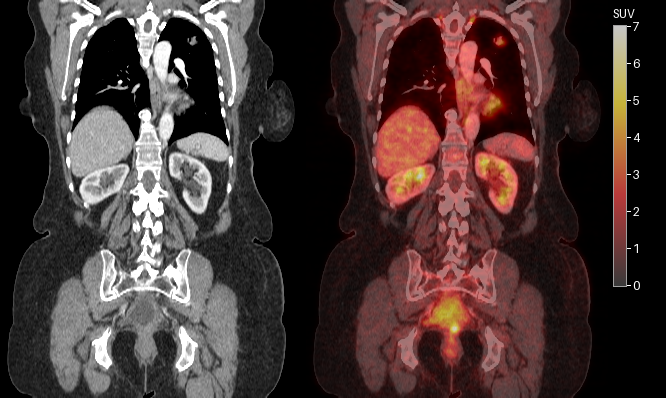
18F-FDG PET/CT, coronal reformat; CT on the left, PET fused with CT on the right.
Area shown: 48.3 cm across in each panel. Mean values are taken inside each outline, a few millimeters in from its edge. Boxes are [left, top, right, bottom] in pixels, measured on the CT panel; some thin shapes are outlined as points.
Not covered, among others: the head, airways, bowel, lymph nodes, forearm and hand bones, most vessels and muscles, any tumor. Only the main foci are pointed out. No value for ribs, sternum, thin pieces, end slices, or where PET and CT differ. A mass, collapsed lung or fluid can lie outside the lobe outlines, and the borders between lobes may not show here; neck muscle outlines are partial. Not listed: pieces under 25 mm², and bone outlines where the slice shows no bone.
The plane lies in the back part of the trunk.
The urinary bladder is at [127, 300, 151, 324], peak SUV 5.3 in this picture. Left kidney, [169, 152, 211, 213], SUVmean about 3.4, above the liver. Right kidney [79, 163, 128, 204]: SUVmean about 3.5, above the liver. Liver, [71, 107, 132, 177], SUVmean about 2.9. Left lower lobe [169, 71, 227, 144] and [169, 58, 173, 70]: SUVmean about 0.8, well below the liver. Right lower lobe [73, 53, 148, 138]: SUVmean about 0.9, well below the liver. Left upper lobe [159, 19, 217, 91]: SUVmean about 0.6, well below the liver. Right upper lobe, [82, 19, 137, 72], SUVmean about 0.6, well below the liver. The spleen is at [176, 133, 228, 160], SUVmean about 2.0, below the liver. The aorta is at [152, 41, 170, 83] and [159, 109, 173, 140], SUVmean about 2.3, below the liver. Pulmonary artery at [176, 60, 184, 68]. Left deep back muscles [157, 210, 184, 247] and [153, 0, 168, 16]: SUVmean about 1.0. The right deep back muscles are at [110, 205, 138, 262] and [129, 0, 145, 16], SUVmean about 0.9. Left gluteus maximus, [206, 283, 236, 389], SUVmean about 0.8. Right gluteus maximus [51, 276, 88, 386]: SUVmean about 0.7. The left gluteus medius is at [188, 253, 212, 307], SUVmean about 0.9. Right gluteus medius [83, 252, 102, 305]: SUVmean about 0.9. Left psoas at [164, 175, 170, 187]. The right psoas is at [129, 176, 132, 181]. The left ilium is at [171, 250, 189, 303], SUVmean about 1.3. Left ischium, [176, 327, 196, 371], SUVmean about 1.0. The right ilium is at [100, 250, 116, 299], SUVmean about 1.3. Right ischium [92, 329, 110, 367]: SUVmean about 1.1. Sacrum [113, 263, 173, 297]: SUVmean about 1.6. Left clavicle, [200, 0, 221, 12], SUVmean about 0.6. Right clavicle, [77, 0, 99, 14], SUVmean about 0.8. Left scapula, outline 207,9 213,13 223,9 225,13 226,37 234,69 235,83 231,104 228,101 232,91 232,81 226,43 218,28 212,23 206,22 205,11 and [222, 0, 239, 3], SUVmean about 0.9. Right scapula outline 74,11 77,11 77,12 79,13 80,15 85,15 87,11 89,11 90,13 92,13 93,16 92,17 92,22 90,24 90,25 84,25 83,27 81,27 80,29 78,29 74,37 72,39 72,42 71,43 71,46 70,47 70,50 69,51 69,57 68,58 68,63 67,64 67,72 66,73 66,80 64,83 64,89 63,90 64,92 64,98 62,98 61,97 62,95 62,88 63,87 63,84 64,83 64,79 65,78 65,69 67,65 67,56 68,55 68,47 69,46 69,39 70,38 70,23 71,22 71,17 72,16 72,13 73,13 and [59, 0, 77, 3]: SUVmean about 1.0. The vertebrae (parts of 15 levels) are at [147, 4, 151, 8] and [164, 9, 168, 14] and [139, 11, 157, 20] and [136, 19, 157, 37] and [138, 38, 154, 52] and [138, 51, 151, 63] and [144, 64, 147, 67] and [140, 111, 149, 114] and [138, 113, 152, 129] and [136, 131, 160, 144] and [136, 148, 161, 164] and [136, 167, 159, 179] and [130, 182, 168, 215] and [132, 201, 135, 213] and [158, 201, 162, 215] and outline 147,210 149,214 149,219 151,220 151,226 154,227 155,223 157,222 154,234 151,226 146,226 145,224 144,226 142,224 and [157, 222, 161, 232] and [136, 223, 138, 228] and [134, 225, 135, 230] and [141, 231, 151, 245] and [152, 244, 157, 252] and [138, 246, 154, 264], SUVmean about 1.8. The right ribs are at [106, 11, 119, 18] and [128, 19, 133, 23] and [87, 26, 95, 35] and [135, 34, 137, 38] and [81, 39, 86, 50] and [77, 60, 81, 68] and [75, 79, 78, 85] and [73, 94, 76, 102] and [71, 111, 74, 119] and [67, 131, 70, 142] and [66, 158, 69, 166] and [70, 182, 72, 190] and [84, 201, 88, 206]. Left ribs at [174, 11, 196, 22] and [158, 23, 165, 29] and [204, 28, 211, 37] and [212, 43, 217, 53] and [215, 60, 218, 68] and [218, 77, 221, 85] and [219, 92, 222, 100] and [221, 107, 224, 117] and [226, 130, 229, 140] and [229, 156, 231, 166] and [227, 182, 229, 190].
Increased uptake in or close to the left kidney lies at [174, 160, 181, 164], [193, 163, 196, 168] and [193, 193, 198, 200]; highest among them: peak SUV 5.6 in this picture. On PET there is increased uptake at [91, 188, 94, 190] and [98, 167, 118, 181], in or next to the right kidney (brightest of these: peak SUV 6.8 in this picture).